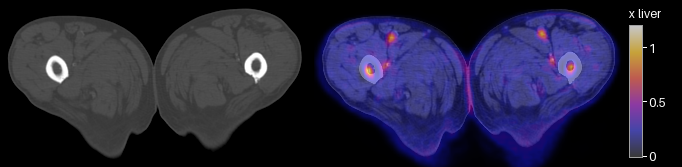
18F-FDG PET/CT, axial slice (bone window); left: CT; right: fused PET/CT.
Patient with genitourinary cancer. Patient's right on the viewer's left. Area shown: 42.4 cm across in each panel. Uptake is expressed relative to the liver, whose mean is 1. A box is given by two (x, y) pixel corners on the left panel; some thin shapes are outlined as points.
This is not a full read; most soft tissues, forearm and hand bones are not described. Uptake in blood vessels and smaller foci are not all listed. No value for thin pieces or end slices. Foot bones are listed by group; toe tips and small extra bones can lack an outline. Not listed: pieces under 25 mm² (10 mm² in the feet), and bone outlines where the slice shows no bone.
The slice passes through the thighs.
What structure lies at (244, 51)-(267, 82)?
Left femur, about 0.2 x liver outside the focus.
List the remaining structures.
Right femur: (45, 54)-(68, 83); about 0.4 x liver
There is a focus of increased uptake in the left femur (up to 0.9 x liver), at (255, 65)-(258, 69). A blood vessel, other physiologic uptake, inflammation or a lesion can look like this.